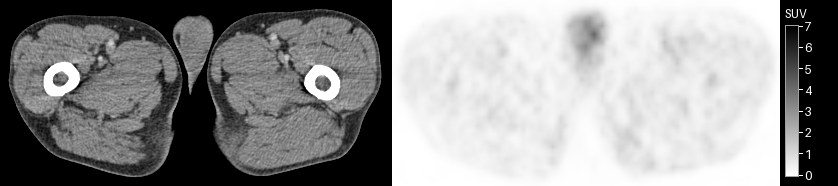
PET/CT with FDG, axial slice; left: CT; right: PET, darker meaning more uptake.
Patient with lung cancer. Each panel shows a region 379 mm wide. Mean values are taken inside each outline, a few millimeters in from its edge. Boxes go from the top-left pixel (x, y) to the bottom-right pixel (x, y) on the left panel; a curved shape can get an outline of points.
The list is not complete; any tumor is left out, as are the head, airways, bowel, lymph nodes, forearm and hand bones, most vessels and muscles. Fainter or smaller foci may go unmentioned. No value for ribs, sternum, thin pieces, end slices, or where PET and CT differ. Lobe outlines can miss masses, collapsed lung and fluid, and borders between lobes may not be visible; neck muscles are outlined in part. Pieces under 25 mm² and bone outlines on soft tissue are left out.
Upper thighs.
| Structure | Location | Uptake |
|---|---|---|
| left gluteus maximus | (250, 110) to (336, 160) | SUVmean 0.5 |
| right gluteus maximus | (59, 112) to (138, 160) | SUVmean 0.4 |
| left femur | (305, 64) to (339, 100) | SUVmean 0.8 |
| right femur | (43, 62) to (79, 96) | SUVmean 0.7 |